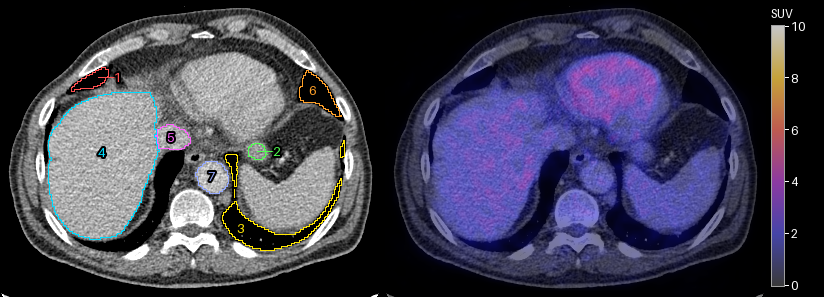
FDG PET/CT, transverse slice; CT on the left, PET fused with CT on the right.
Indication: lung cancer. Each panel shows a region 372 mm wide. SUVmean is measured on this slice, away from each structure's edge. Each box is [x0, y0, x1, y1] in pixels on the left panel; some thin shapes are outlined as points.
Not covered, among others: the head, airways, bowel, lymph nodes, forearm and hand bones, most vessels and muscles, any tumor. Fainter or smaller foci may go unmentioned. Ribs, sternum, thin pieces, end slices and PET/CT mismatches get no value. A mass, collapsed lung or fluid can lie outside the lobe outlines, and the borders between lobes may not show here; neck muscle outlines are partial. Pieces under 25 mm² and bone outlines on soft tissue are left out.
Level of the lung bases and upper abdomen.
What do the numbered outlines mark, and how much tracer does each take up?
1: right middle lobe
2: stomach
3: left lower lobe, SUVmean 0.8
4: liver, SUVmean 2.2
5: inferior vena cava, SUVmean 1.9
6: left upper lobe, SUVmean 0.3
7: aorta, SUVmean 1.8
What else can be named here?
Right lower lobe: outline 169,152 182,152 181,168 168,187 164,213 150,236 131,250 98,250 81,242 125,237 148,217 155,200 155,172 and [46, 126, 50, 134] and [51, 112, 56, 122]; SUVmean 0.6
Spleen: [242, 147, 334, 226]; SUVmean 1.8
Myocardium: [220, 81, 285, 142]; SUVmean 2.1
Right ventricle: [175, 52, 274, 117]; SUVmean 3.0
Left deep back muscles: [198, 247, 251, 271]; SUVmean 0.6
Right deep back muscles: [135, 247, 187, 271]; SUVmean 0.8
Vertebra: [171, 190, 213, 228] and [162, 234, 221, 253]; SUVmean 1.9
Right ribs: [80, 54, 105, 76] and [38, 100, 53, 125] and [37, 154, 44, 182] and [46, 211, 71, 245] and [126, 244, 148, 259]
Left ribs: [304, 58, 314, 71] and [337, 98, 350, 120] and [345, 154, 351, 177] and outline 335,209 338,214 327,231 303,250 303,247 311,240 315,232 319,230 326,218 and [232, 243, 255, 257]